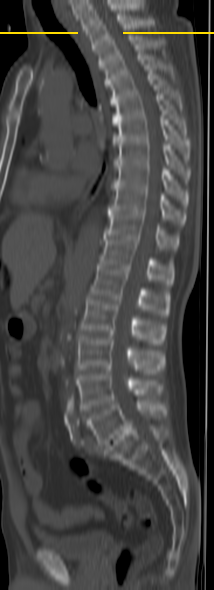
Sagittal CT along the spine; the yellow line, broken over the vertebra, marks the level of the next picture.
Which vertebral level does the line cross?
Level: T2.
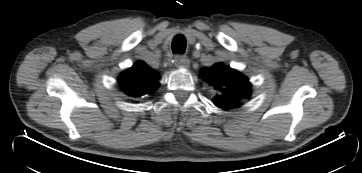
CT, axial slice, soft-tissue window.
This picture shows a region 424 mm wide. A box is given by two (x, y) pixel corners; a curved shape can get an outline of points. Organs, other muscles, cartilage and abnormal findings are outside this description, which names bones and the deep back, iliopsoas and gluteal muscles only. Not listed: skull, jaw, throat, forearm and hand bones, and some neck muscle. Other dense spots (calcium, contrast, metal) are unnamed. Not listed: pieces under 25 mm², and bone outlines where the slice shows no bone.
| Structure | Location |
|---|---|
| T2 | (168, 69)-(193, 90) |
| part of T3 | (186, 94)-(208, 115) and (154, 102)-(165, 110) and (166, 93)-(174, 102) |
| left rib 1 | (230, 62)-(244, 69) |
| left rib 2 | (250, 76)-(262, 86) |
| left rib 3 | (244, 95)-(262, 110) and (198, 94)-(221, 112) |
| right rib 1 | (119, 60)-(131, 68) |
| right rib 2 | (103, 76)-(115, 88) and (161, 76)-(167, 83) |
| right rib 3 | (119, 101)-(152, 110) |
| left clavicle | (218, 33)-(237, 51) |
| right clavicle | (122, 31)-(141, 51) |
| left scapula | outline (303, 85) (311, 86) (316, 93) (302, 102) (302, 117) (294, 129) (293, 139) (289, 140) (286, 137) (292, 116) (287, 112) (265, 115) (271, 109) (286, 104) |
| right scapula | outline (55, 76) (63, 79) (87, 103) (94, 105) (75, 107) (70, 112) (69, 117) (77, 137) (70, 136) (60, 116) (62, 101) (47, 92) (47, 82) |
| left paraspinal muscles | (184, 108)-(209, 131) |
| right paraspinal muscles | (150, 105)-(174, 129) |